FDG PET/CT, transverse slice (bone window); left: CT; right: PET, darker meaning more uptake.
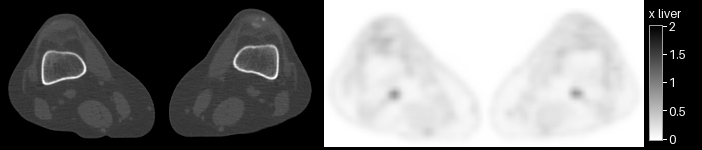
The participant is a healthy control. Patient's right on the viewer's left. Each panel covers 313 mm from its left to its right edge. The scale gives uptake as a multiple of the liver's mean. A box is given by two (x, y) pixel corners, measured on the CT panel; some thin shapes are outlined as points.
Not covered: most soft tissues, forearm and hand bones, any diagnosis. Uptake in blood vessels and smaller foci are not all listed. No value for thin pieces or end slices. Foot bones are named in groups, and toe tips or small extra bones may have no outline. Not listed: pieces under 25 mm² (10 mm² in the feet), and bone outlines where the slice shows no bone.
Thighs.
| Structure | Location | Uptake |
|---|---|---|
| left femur | (232, 44)-(279, 80) | mean uptake 0.1 times the liver's |
| right femur | (41, 50)-(86, 85) | mean uptake 0.1 times the liver's |
| left patella | (248, 16)-(266, 28) | - |